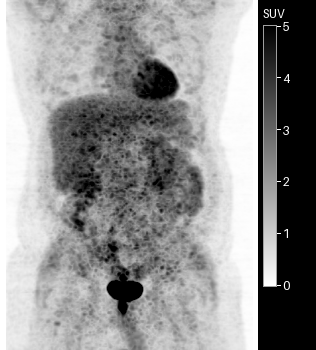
MIP of an FDG PET scan, anterior view, shoulders to thighs, in inverted gray scale.
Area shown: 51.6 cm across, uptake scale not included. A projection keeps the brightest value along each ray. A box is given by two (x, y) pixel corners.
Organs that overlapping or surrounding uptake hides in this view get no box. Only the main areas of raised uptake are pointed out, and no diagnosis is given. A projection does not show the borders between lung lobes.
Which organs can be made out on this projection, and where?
Heart, (100, 49)-(180, 107), peak above SUV 5, the top of the scale. Liver, (48, 94)-(177, 201), projected value about SUV 3.3. Left kidney (134, 130)-(182, 201): peak above SUV 5, the top of the scale. Right kidney (62, 134)-(103, 209): peak above SUV 5, the top of the scale. Urinary bladder (105, 278)-(142, 303): peak above SUV 5, the top of the scale.
Focal uptake over the liver, at (82, 179)-(92, 192): peak above SUV 5, the top of the scale.
Further areas of uptake project over the abdomen or pelvis at (116, 300)-(128, 317), (71, 217)-(84, 231), (115, 265)-(127, 281), (107, 241)-(118, 252), (106, 252)-(115, 258) and (87, 171)-(90, 178); brightest of these: peak above SUV 5, the top of the scale.